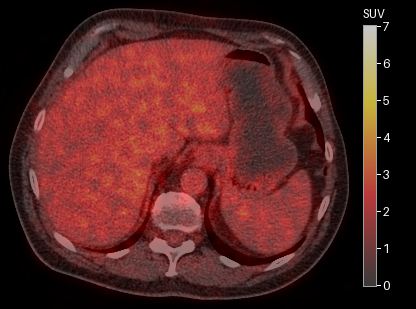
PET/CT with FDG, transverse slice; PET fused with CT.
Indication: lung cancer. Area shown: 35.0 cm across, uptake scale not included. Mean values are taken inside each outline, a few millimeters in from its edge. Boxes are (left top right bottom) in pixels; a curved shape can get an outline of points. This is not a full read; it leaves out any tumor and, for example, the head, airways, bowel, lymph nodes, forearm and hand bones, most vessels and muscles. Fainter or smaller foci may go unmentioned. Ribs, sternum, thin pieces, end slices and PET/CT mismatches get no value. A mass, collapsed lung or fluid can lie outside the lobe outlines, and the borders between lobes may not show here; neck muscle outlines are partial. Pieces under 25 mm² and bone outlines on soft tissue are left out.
Lower chest and upper abdomen.
[{"structure": "liver", "location": "(36 38 234 245)", "uptake": "SUVmean about 2.3"}, {"structure": "left lower lobe", "location": "outline 205,219 215,238 230,251 247,259 274,259 258,264 244,264 224,255 211,242 and (307 102 323 145) and (285 245 298 253)"}, {"structure": "right lower lobe", "location": "(116 228 143 250)"}, {"structure": "spleen", "location": "(221 169 311 253)", "uptake": "SUVmean about 1.8, below the liver"}, {"structure": "stomach", "location": "(210 46 297 196)", "uptake": "SUVmean about 1.0, below the liver"}, {"structure": "aorta", "location": "(181 168 207 193)", "uptake": "SUVmean about 2.2, similar to the liver"}, {"structure": "inferior vena cava", "location": "(148 144 165 159)"}, {"structure": "left deep back muscles", "location": "(179 254 240 284)", "uptake": "SUVmean about 0.9"}, {"structure": "right deep back muscles", "location": "(110 249 166 278)", "uptake": "SUVmean about 0.9"}, {"structure": "vertebrae (parts of two levels)", "location": "(154 193 198 215) and (150 237 164 245) and (184 240 194 244) and outline 162,243 170,248 180,248 182,245 194,246 192,250 185,251 178,257 175,262 175,275 167,275 170,260 164,252 155,251 150,247"}, {"structure": "right ribs", "location": "(34 109 44 128) and (30 168 37 196) and (54 232 73 250) and (107 249 128 258)"}, {"structure": "left ribs", "location": "(325 142 332 159) and (319 195 329 218) and (267 252 294 268) and (221 257 238 265)"}]